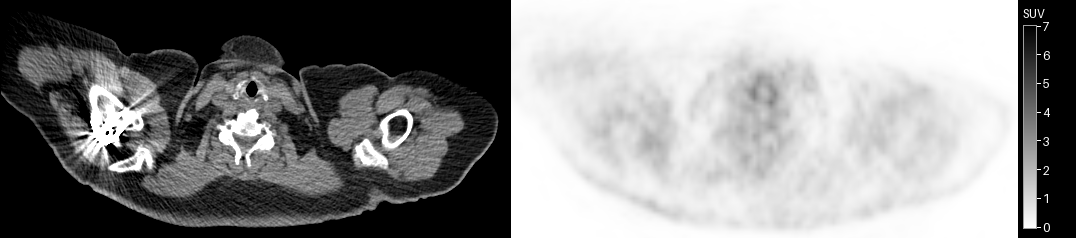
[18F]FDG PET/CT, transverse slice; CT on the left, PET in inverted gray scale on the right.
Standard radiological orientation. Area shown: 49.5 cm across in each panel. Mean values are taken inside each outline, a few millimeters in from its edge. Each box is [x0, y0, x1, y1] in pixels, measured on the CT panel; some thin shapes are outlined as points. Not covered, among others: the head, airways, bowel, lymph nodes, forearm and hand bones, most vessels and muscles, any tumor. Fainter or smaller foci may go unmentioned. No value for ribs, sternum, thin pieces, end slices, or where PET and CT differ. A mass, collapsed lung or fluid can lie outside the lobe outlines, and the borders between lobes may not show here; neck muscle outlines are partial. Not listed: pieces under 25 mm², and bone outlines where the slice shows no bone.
Middle of the neck.
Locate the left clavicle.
At [355, 147, 360, 160].
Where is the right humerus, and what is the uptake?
At [104, 95, 141, 133] and [89, 86, 104, 120]; mean SUV 1.3.
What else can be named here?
Right paraspinal muscles (part): [209, 145, 233, 167]; mean SUV 1.2
Left scapula: [358, 139, 386, 167]; mean SUV 0.9
Right scapula: [110, 154, 142, 171]
Right clavicle: [136, 146, 152, 166]
Left paraspinal muscles (part): [252, 150, 277, 174]; mean SUV 1.4
Cervical vertebra: [217, 118, 273, 166]; mean SUV 1.9
Left humerus: [379, 109, 412, 149]; mean SUV 0.8